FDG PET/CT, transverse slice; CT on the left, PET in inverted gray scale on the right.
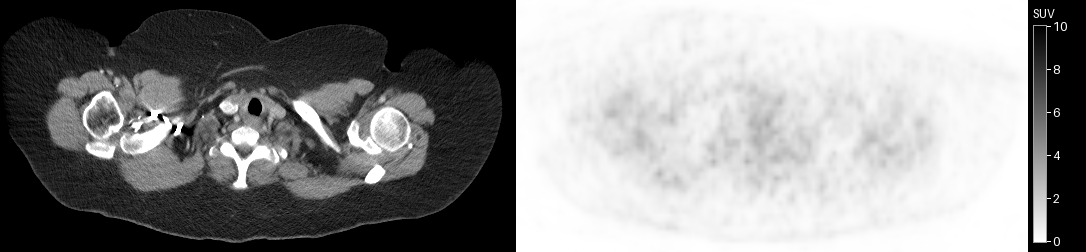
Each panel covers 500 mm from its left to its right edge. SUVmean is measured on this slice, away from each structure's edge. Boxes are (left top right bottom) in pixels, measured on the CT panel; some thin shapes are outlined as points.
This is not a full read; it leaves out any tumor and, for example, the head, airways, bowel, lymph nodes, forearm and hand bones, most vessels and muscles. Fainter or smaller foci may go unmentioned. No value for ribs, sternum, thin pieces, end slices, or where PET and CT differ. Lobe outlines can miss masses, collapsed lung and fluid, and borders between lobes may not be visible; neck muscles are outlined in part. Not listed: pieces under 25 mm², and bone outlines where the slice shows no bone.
Level of the thoracic inlet.
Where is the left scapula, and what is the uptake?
At (347 123 384 154) and (365 164 384 182); SUVmean 1.7.
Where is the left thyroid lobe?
At (263 103 269 111).
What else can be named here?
Left clavicle: outline 293,101 300,101 314,111 337,150 326,143 296,110; SUVmean 1.0
Left deep back muscles: (248 160 273 182); SUVmean 1.4
Left rib: (279 149 287 156)
Right scapula: (87 138 117 158); SUVmean 1.5
Right humerus: (83 91 123 140); SUVmean 1.6
Right thyroid lobe: (233 104 237 112)
Vertebrae (parts of two levels): (232 126 259 144) and (221 143 233 148) and (209 146 217 155) and (254 146 277 162) and outline 223,148 234,149 241,160 250,157 252,152 262,154 263,156 258,156 248,163 243,179 245,187 235,187 238,179 237,162 233,156 223,153 221,151
Right deep back muscles: (211 156 234 179); SUVmean 1.2
Right clavicle: (120 124 169 152); SUVmean 1.6
Left humerus: (370 107 410 151); SUVmean 1.2